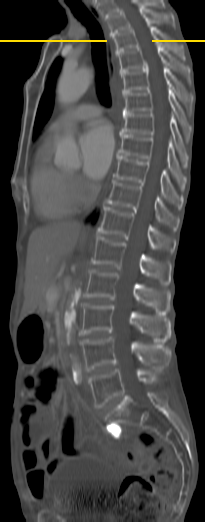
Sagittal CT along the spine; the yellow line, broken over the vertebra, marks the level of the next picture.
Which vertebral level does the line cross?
The line runs through the body of T4.
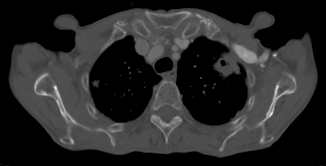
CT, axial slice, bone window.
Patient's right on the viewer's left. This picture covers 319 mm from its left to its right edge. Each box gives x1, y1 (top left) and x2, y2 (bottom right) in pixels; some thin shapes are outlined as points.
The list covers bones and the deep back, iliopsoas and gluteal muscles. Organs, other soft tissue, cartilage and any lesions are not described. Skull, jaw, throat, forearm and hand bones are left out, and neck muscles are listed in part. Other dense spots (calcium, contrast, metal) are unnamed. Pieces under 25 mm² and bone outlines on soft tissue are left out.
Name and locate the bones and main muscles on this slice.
The T4 vertebra is at x1=153 y1=81 x2=181 y2=109 and x1=151 y1=117 x2=181 y2=141. Left 1st rib at x1=200 y1=17 x2=227 y2=44. Left 2nd rib at x1=247 y1=70 x2=254 y2=86. Left 3rd rib at x1=248 y1=96 x2=254 y2=109. Left 4th rib at x1=231 y1=116 x2=244 y2=127. Right 1st rib at x1=101 y1=22 x2=127 y2=52. Right 2nd rib: x1=82 y1=74 x2=87 y2=90. Right 3rd rib: x1=87 y1=104 x2=95 y2=118. The right 4th rib is at x1=110 y1=124 x2=123 y2=132. Sternum at x1=144 y1=11 x2=193 y2=28. Left clavicle at x1=180 y1=21 x2=199 y2=39. Right clavicle at x1=132 y1=18 x2=150 y2=35. The left scapula is at outline 285,74 295,79 296,88 292,93 284,94 277,100 273,115 265,122 265,134 272,137 271,139 263,143 259,141 263,132 260,127 245,136 240,133 242,128 226,141 221,150 224,140 234,128 247,122 248,125 245,127 249,131 265,115 272,100 275,85 285,77. Right scapula: outline 44,73 54,81 72,116 89,127 105,128 113,134 113,144 103,131 91,135 77,125 71,127 77,134 71,136 73,143 61,140 68,130 63,127 65,122 55,101 34,91 36,79. The left deep back muscles are at x1=171 y1=127 x2=193 y2=143. Right deep back muscles: x1=136 y1=127 x2=161 y2=144.